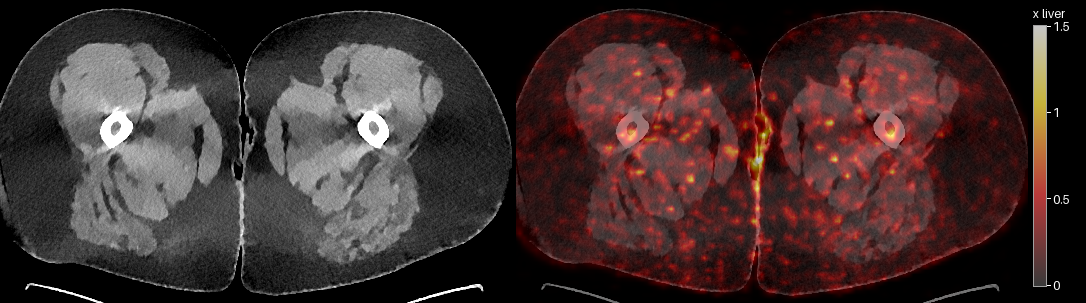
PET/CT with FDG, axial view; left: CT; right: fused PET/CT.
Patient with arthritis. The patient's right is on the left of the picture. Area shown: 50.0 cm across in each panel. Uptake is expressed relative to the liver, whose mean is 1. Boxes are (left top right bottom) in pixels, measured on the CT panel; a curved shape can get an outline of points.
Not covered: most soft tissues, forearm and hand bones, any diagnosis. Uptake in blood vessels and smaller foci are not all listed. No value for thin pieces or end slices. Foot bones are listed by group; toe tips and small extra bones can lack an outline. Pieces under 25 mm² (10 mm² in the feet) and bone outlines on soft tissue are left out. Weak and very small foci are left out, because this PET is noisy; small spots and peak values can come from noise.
Thighs.
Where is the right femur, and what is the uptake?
At (100 108 132 147); mean uptake 0.4 times the liver's.
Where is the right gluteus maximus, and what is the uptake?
At (80 178 150 246); mean uptake 0.2 times the liver's.
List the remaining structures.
Left femur: (358 108 389 147); mean uptake 0.5 times the liver's
Left gluteus maximus: (326 164 402 257); mean uptake 0.2 times the liver's
Focal uptake between the thighs, at (233 145 248 192): peak above 1.5 times the liver's mean, the top of the scale.